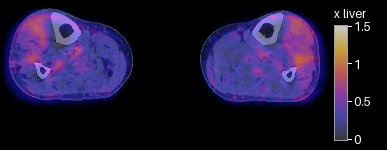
18F-FDG PET/CT, axial slice; PET fused with CT.
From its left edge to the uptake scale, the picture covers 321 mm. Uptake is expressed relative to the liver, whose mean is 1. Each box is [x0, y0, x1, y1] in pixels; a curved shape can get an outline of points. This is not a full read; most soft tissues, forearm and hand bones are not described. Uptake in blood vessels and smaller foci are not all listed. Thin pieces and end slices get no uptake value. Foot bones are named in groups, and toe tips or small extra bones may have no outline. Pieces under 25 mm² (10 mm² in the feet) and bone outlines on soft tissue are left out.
The slice passes through the lower legs.
Left fibula at [282, 66, 296, 81]. Right fibula: [35, 62, 49, 78]. Left tibia [253, 13, 284, 44]: mean uptake 0.2 times the liver's. Right tibia [50, 11, 80, 44]: mean uptake 0.3 times the liver's.